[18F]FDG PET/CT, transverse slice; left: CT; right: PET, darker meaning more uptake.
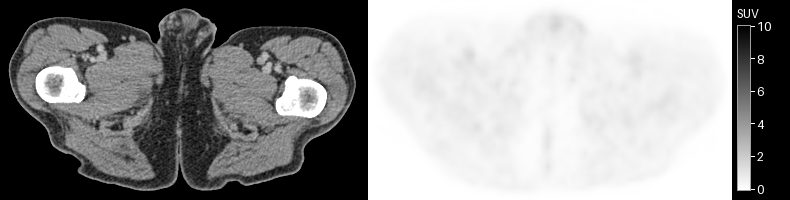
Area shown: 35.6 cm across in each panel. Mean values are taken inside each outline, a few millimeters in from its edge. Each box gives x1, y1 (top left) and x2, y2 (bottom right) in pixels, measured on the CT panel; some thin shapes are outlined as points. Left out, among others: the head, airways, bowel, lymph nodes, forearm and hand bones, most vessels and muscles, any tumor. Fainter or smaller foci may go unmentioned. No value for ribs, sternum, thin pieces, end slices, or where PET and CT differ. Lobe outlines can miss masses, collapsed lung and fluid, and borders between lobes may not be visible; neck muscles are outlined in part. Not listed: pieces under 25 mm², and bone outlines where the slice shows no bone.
Upper thighs.
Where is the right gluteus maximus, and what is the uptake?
At x1=64 y1=117 x2=147 y2=175; SUVmean about 0.5.
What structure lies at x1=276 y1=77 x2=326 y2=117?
Left femur, SUVmean about 0.8.
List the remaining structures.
Right femur: x1=35 y1=66 x2=84 y2=102; SUVmean about 0.8
Left gluteus maximus: x1=216 y1=125 x2=300 y2=173; SUVmean about 0.5